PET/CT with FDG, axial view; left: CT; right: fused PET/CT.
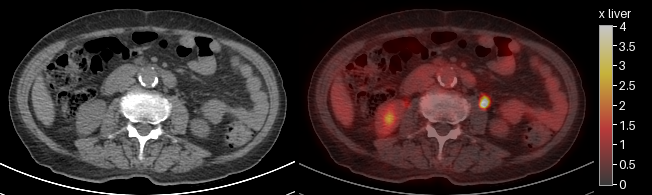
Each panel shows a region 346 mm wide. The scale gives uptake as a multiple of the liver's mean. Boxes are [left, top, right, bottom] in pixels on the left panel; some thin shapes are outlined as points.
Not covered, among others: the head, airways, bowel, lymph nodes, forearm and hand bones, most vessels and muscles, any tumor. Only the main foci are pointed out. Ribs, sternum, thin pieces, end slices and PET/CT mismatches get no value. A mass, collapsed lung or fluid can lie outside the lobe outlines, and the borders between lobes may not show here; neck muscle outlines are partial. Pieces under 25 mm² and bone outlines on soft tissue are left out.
Abdominal level.
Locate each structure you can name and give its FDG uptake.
Left kidney at [191, 119, 208, 137]. Right kidney, [76, 101, 104, 133], mean uptake 1.6 times the liver's. The liver is at [31, 75, 54, 124], here 0.9 times the whole liver's mean. The aorta is at [138, 70, 157, 87], mean uptake 0.8 times the liver's. The inferior vena cava is at [119, 78, 135, 90]. Left deep back muscles, [147, 142, 196, 171], mean uptake 0.3 times the liver's. The right deep back muscles are at [83, 141, 137, 168], mean uptake 0.4 times the liver's. The left psoas is at [171, 99, 186, 133], mean uptake 0.3 times the liver's. Right psoas, [102, 101, 117, 131], mean uptake 0.4 times the liver's. Vertebra at [122, 94, 168, 123] and outline 128,126 135,129 141,137 145,137 151,131 157,129 162,132 156,138 150,137 144,142 140,158 139,139 135,136 129,136 126,129 122,130.
On PET there is increased uptake at [86, 113, 93, 123], in or next to the right kidney (peak uptake 2.5 times the liver's mean).
Further areas of uptake in the abdomen or pelvis: [181, 96, 190, 107]; peak above 4 times the liver's mean, the top of the scale.